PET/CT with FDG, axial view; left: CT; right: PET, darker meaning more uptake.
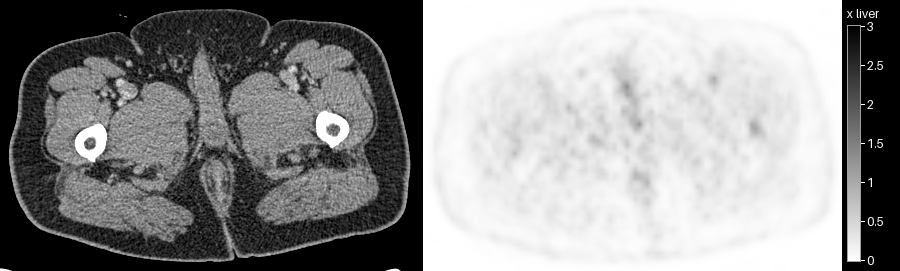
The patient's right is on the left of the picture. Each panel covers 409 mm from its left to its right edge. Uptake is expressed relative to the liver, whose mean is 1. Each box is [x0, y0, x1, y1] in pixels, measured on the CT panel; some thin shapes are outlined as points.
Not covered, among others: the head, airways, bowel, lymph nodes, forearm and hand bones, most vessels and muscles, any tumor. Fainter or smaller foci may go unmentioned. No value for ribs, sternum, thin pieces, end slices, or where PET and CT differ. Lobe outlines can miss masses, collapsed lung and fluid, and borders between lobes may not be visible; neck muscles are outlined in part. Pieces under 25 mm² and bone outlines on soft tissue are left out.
Upper thighs.
Outlined structures:
- Left gluteus maximus: [262, 166, 372, 221]; mean uptake 0.2 times the liver's
- Right gluteus maximus: [62, 177, 187, 236]; mean uptake 0.2 times the liver's
- Left femur: [316, 111, 348, 146]; mean uptake 0.5 times the liver's
- Right femur: [75, 124, 106, 160]; mean uptake 0.5 times the liver's